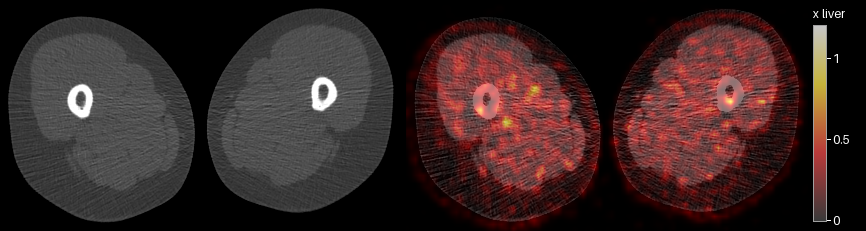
FDG PET/CT, axial view (bone window); CT on the left, PET fused with CT on the right.
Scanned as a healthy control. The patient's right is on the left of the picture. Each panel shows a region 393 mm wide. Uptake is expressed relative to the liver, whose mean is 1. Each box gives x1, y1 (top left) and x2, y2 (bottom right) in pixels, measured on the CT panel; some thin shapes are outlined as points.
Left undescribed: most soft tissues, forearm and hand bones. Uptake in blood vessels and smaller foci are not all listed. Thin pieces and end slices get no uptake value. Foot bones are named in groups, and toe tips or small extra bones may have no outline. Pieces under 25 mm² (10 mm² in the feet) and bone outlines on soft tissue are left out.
Thighs.
Anatomy and uptake:
- Left femur: x1=310 y1=75 x2=337 y2=111; mean uptake 0.3 times the liver's
- Right femur: x1=66 y1=83 x2=93 y2=119; mean uptake 0.3 times the liver's